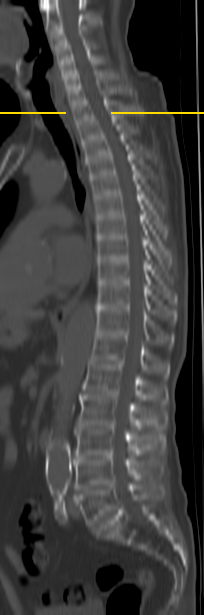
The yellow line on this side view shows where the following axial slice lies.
The line crosses the T1 vertebral body.
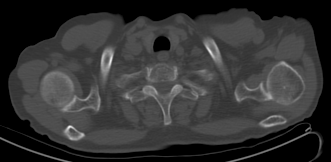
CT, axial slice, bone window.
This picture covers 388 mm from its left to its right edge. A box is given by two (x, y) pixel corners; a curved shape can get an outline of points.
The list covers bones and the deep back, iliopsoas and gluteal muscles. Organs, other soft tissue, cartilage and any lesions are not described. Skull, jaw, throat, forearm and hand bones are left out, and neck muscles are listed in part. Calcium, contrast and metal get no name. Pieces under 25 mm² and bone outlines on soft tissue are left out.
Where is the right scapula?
At (59, 88)-(100, 111) and (63, 125)-(83, 140).
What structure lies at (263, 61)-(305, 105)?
Left humerus.
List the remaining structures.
Left rib 1: (197, 70)-(211, 79)
Left clavicle: (205, 39)-(222, 67)
Right rib 1: (117, 75)-(134, 87)
Right humerus: (41, 70)-(75, 108)
Right paraspinal muscles: (137, 100)-(159, 121)
Left scapula: (235, 82)-(268, 101) and (260, 115)-(285, 127)
Part of T2: (131, 85)-(154, 101) and (172, 84)-(197, 99)
Right rib 2: (125, 92)-(131, 98)
Right clavicle: (101, 48)-(112, 80)
Left paraspinal muscles: (172, 98)-(192, 120)
T1: (147, 64)-(176, 82) and outline (172, 89) (180, 91) (169, 104) (170, 122) (164, 124) (163, 111) (156, 99) (148, 92) (155, 90) (164, 95)
Left rib 2: (185, 81)-(205, 94)